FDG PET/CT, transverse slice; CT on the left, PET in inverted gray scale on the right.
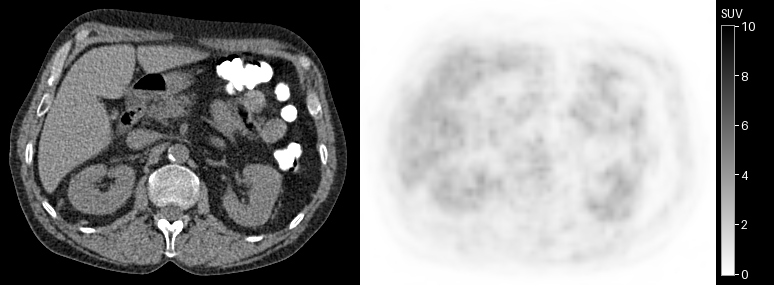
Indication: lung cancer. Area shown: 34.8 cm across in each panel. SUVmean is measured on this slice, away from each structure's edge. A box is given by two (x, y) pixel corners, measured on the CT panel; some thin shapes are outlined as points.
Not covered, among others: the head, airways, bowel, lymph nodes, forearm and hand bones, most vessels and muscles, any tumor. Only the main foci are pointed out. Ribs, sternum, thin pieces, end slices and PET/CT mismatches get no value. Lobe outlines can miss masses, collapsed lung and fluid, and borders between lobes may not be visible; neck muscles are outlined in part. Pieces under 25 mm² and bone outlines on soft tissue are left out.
The slice passes through the abdomen.
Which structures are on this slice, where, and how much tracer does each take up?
| Structure | Location | Uptake |
|---|---|---|
| left kidney | (223, 164)-(281, 226) | SUVmean 2.3 |
| right kidney | (68, 164)-(135, 213) | SUVmean 2.3 |
| liver | outline (111, 45) (132, 45) (136, 50) (140, 45) (162, 45) (188, 48) (205, 55) (201, 60) (159, 72) (146, 72) (136, 58) (132, 78) (124, 93) (118, 98) (99, 97) (110, 124) (107, 146) (72, 167) (55, 189) (48, 192) (40, 180) (37, 156) (46, 116) (66, 73) (77, 59) (94, 48) | SUVmean 2.2 |
| pancreas | (146, 94)-(192, 120) | SUVmean 1.6 |
| stomach | (159, 71)-(190, 93) | SUVmean 1.4 |
| aorta | (168, 144)-(188, 161) | SUVmean 2.0 |
| inferior vena cava | (126, 128)-(155, 149) | SUVmean 1.6 |
| portal and splenic vein | (168, 108)-(185, 116) | - |
| left deep back muscles | (177, 227)-(245, 263) | SUVmean 0.9 |
| right deep back muscles | (88, 225)-(162, 261) | SUVmean 0.8 |
| left psoas | (200, 193)-(207, 210) | - |
| right psoas | (134, 181)-(145, 209) | - |
| vertebrae (parts of two levels) | (149, 165)-(198, 190) and (162, 196)-(181, 203) and (157, 219)-(182, 257) | SUVmean 1.5 |
| right ribs | (37, 94)-(48, 115) and (26, 144)-(31, 161) and (43, 202)-(55, 217) and (80, 227)-(93, 232) | - |
| left ribs | (310, 104)-(321, 113) and (320, 144)-(325, 163) and (290, 213)-(302, 227) and (248, 236)-(262, 241) | - |